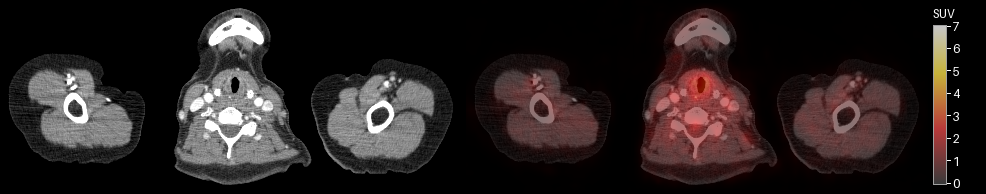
[18F]FDG PET/CT, axial view; CT on the left, PET fused with CT on the right.
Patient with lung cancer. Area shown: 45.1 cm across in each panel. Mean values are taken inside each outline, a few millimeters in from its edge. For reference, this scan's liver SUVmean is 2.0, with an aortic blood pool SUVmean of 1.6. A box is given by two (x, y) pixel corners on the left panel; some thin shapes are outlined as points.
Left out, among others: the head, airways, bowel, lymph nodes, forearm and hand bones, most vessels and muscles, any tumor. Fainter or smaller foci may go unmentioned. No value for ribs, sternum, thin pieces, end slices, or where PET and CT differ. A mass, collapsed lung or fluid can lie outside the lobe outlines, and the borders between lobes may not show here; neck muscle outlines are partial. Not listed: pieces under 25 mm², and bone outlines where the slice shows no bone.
Level of the middle cervical spine.
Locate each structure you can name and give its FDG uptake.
Left deep back muscles (part) at (237, 143)-(252, 156). The left humerus is at (366, 101)-(393, 134), SUVmean 0.5. Right humerus (64, 88)-(88, 124): SUVmean 0.6. The cervical vertebrae (parts of two levels) are at (219, 107)-(241, 122) and (202, 108)-(213, 116) and (251, 113)-(261, 119) and (206, 120)-(218, 129) and (222, 122)-(255, 147).
Focal uptake at the level of the middle of the neck, near the midline, in front of the spine, at (231, 77)-(243, 93): peak SUV 3.0 in this picture. A focus of increased uptake lies at the level of the middle of the neck, near the midline, in front of the spine, at (226, 80)-(231, 86); peak SUV 2.8 in this picture.